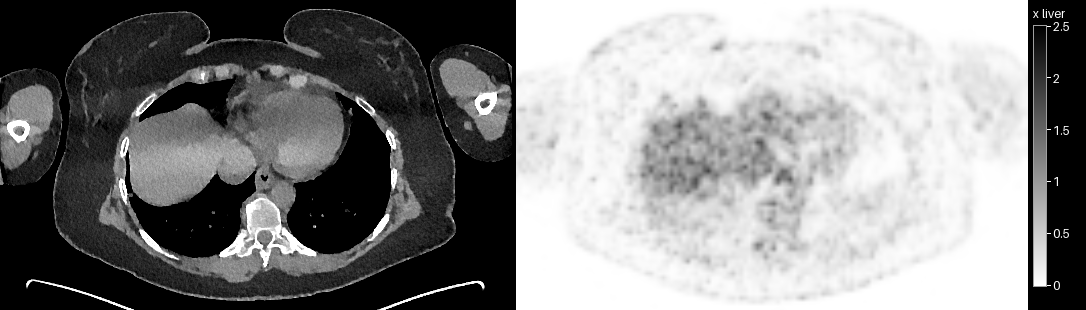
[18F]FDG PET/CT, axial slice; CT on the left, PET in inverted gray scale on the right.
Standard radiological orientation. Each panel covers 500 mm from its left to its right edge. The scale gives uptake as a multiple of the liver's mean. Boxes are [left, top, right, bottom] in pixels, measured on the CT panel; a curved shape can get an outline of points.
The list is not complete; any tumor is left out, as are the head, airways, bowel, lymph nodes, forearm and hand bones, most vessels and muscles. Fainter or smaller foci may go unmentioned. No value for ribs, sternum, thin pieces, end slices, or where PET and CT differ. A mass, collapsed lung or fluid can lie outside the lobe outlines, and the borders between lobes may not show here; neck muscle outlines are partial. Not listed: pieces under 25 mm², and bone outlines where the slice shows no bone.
Level of the lung bases and upper abdomen.
Liver [129, 102, 238, 206]: mean uptake on this slice 1.0 times the whole liver's mean. Left lower lobe [287, 111, 390, 253]: mean uptake 0.2 times the liver's. Right lower lobe, [129, 174, 254, 256] and [126, 179, 129, 190], mean uptake 0.3 times the liver's. Right middle lobe [141, 81, 231, 117]: mean uptake 0.2 times the liver's. The left upper lobe is at [339, 95, 364, 115]. The myocardium is at outline 318,99 333,100 339,106 344,116 342,142 330,164 311,175 292,175 278,162 277,143 301,112, mean uptake 0.5 times the liver's. The left ventricle is at [289, 105, 337, 162], mean uptake 0.5 times the liver's. The right ventricle is at [246, 91, 317, 144], mean uptake 0.7 times the liver's. Aorta, [272, 182, 295, 206], mean uptake 0.6 times the liver's. Inferior vena cava [218, 145, 255, 181]: mean uptake 1.0 times the liver's. Left deep back muscles [271, 251, 325, 273]: mean uptake 0.2 times the liver's. The right deep back muscles are at [211, 254, 260, 276], mean uptake 0.2 times the liver's. The left humerus is at [476, 92, 498, 114], mean uptake 0.3 times the liver's. Right humerus, [6, 119, 29, 141], mean uptake 0.3 times the liver's. Vertebrae (parts of two levels), [236, 197, 294, 256] and [262, 253, 268, 267], mean uptake 0.6 times the liver's. Right ribs at [135, 96, 153, 116] and [121, 137, 128, 158] and [120, 180, 126, 204] and [141, 231, 179, 259] and [217, 231, 245, 257]. Left ribs at [357, 97, 374, 115] and [386, 131, 394, 148] and [391, 169, 396, 190] and [366, 216, 388, 242] and [282, 229, 317, 255].